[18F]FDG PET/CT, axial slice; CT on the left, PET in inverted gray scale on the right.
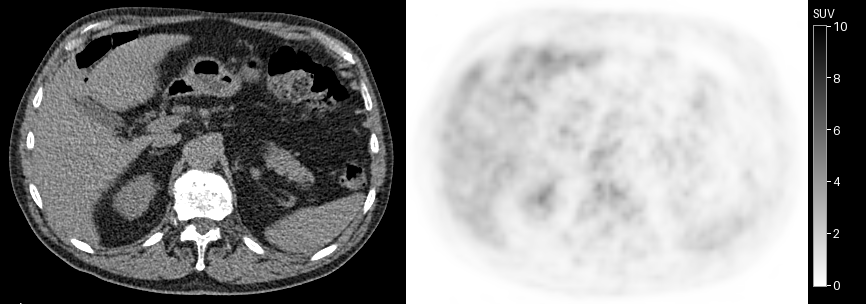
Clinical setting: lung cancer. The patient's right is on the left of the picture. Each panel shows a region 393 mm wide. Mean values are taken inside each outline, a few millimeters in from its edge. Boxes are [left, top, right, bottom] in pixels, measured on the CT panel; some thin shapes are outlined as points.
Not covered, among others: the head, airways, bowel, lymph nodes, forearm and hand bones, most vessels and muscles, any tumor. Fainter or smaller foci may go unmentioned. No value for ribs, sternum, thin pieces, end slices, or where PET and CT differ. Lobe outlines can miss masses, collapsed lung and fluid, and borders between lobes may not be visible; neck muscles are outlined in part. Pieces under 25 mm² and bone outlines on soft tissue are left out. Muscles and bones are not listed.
Abdomen.
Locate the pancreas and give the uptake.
At [264, 142, 314, 184]; mean SUV 1.2.
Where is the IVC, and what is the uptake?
At [152, 132, 180, 146]; mean SUV 1.7.
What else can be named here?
Spleen: [266, 193, 365, 252]; mean SUV 1.3
Aorta: [184, 138, 217, 169]; mean SUV 2.2
Stomach with its contents: [167, 56, 261, 97]; mean SUV 0.8
Right kidney: [113, 175, 154, 218]; mean SUV 2.8
Left adrenal: [235, 159, 238, 169]
Gallbladder: [75, 98, 121, 128]; mean SUV 1.9
Portal or splenic vein: [149, 115, 183, 131]; mean SUV 1.7
Right adrenal: [150, 150, 161, 154]
Liver: [33, 33, 189, 241]; mean SUV 2.1
Increased uptake in or close to the right kidney lies at [133, 195, 139, 202]; SUV up to 4.6 here.